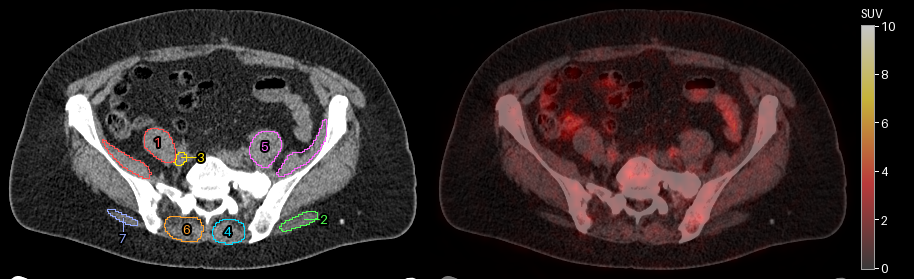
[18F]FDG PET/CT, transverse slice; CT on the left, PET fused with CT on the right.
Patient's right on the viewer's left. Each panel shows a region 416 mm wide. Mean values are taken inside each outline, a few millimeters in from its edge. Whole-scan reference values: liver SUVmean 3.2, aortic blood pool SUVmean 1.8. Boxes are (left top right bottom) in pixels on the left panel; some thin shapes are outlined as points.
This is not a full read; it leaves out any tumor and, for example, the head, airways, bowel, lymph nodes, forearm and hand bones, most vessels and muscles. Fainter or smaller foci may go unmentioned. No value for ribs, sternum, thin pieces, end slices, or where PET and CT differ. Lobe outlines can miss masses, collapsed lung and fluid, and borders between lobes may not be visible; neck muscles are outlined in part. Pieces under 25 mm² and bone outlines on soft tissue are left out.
Pelvic level.
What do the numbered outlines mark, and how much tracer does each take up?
1: right psoas and iliacus, SUVmean 1.2
2: left gluteus maximus, SUVmean 0.6
3: right iliac vein
4: left deep back muscles, SUVmean 1.1
5: left psoas and iliacus, SUVmean 1.2
6: right deep back muscles, SUVmean 0.8
7: right gluteus maximus
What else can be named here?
Left iliac artery: (241 148 248 154)
Right iliac artery: (178 143 186 151)
Left iliac vein: (219 149 244 167); SUVmean 0.9, well below the liver
Left gluteus medius: outline 352,123 357,131 357,156 348,181 308,207 285,211 296,186 335,150; SUVmean 1.1
Right gluteus medius: (70 137 135 208); SUVmean 0.9
Left ilium: outline 336,94 345,95 348,102 345,131 292,186 268,235 250,242 250,223 272,186 305,168 321,150 327,136 330,100; SUVmean 1.9
Right ilium: outline 76,94 84,94 89,102 95,133 107,153 128,174 146,180 157,195 155,215 161,222 155,233 145,225 130,183 68,121 65,106; SUVmean 1.5
Sacrum: outline 156,183 172,186 182,195 192,186 228,188 228,196 237,205 237,211 230,213 225,208 213,215 207,224 205,217 198,215 194,208 182,213 181,206 168,194 161,193 and (239 174 269 198) and (242 192 248 205); SUVmean 1.2
Vertebra: (187 157 235 185); SUVmean 2.3